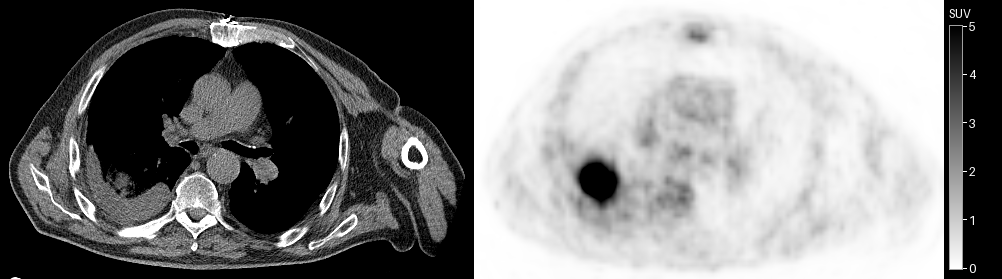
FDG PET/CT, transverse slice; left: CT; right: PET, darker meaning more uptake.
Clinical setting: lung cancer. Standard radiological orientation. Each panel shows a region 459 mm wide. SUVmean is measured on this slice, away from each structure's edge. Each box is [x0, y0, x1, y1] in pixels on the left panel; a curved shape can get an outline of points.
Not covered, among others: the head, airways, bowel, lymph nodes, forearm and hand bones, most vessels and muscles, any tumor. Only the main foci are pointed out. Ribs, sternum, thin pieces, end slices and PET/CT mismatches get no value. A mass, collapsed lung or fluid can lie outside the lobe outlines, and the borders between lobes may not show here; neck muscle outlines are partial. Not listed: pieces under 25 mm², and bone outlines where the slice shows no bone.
Thoracic level.
| Structure | Location | Uptake |
|---|---|---|
| left lower lobe | [229, 164, 318, 232] | SUVmean 0.4 |
| right lower lobe | [93, 136, 189, 190] | SUVmean 1.0 |
| left upper lobe | [233, 44, 338, 192] | SUVmean 0.3 |
| right upper lobe | [87, 36, 225, 146] | SUVmean 0.4 |
| aorta | [193, 74, 229, 110] and [207, 150, 240, 183] | SUVmean 1.3 |
| pulmonary artery | [184, 82, 260, 138] and [259, 161, 275, 178] | SUVmean 1.4 |
| left deep back muscles | [201, 230, 238, 252] | SUVmean 0.8 |
| right deep back muscles | [155, 227, 189, 249] | SUVmean 0.8 |
| left humerus | [401, 137, 427, 169] | SUVmean 0.4 |
| left scapula | outline 351,215 354,215 357,221 350,230 328,239 313,249 310,248 311,242 325,238 | SUVmean 1.2 |
| right scapula | outline 32,167 47,177 53,199 67,211 76,214 77,217 72,217 63,211 52,201 45,190 38,187 31,172 | - |
| sternum | [210, 20, 242, 45] | - |
| vertebrae (parts of three levels) | [176, 174, 217, 212] and [179, 213, 188, 220] and outline 178,216 186,221 189,219 193,224 214,218 215,224 206,227 193,237 193,234 176,220 and [201, 216, 212, 221] and [192, 242, 197, 250] | SUVmean 2.2 |
| right ribs | outline 101,68 103,70 88,103 78,113 85,88 89,86 92,77 and [70, 139, 78, 178] and [75, 190, 95, 221] and outline 173,202 178,207 177,212 152,237 122,235 122,230 140,227 165,215 | - |
| left ribs | [291, 43, 317, 69] and [339, 131, 346, 170] and [319, 187, 335, 215] and [214, 207, 233, 229] and [276, 228, 305, 246] | - |
There is a focus of increased uptake in the chest, right of the midline, next to the right lower lobe (peak above SUV 5, the top of the scale), at [101, 156, 147, 210].